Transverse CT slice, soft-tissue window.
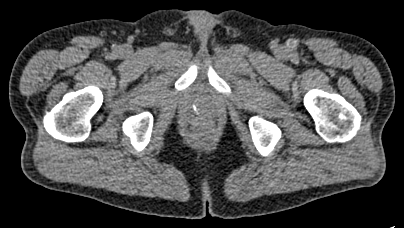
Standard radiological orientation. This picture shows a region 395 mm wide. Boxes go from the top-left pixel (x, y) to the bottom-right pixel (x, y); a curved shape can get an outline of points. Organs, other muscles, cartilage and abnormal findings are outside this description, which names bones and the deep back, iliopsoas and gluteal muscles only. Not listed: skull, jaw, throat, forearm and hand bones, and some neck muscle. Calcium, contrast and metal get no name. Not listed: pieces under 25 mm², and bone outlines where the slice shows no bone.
Pelvis.
Labeled structures:
Left ischium: (249, 117) to (280, 156)
Left pubic bone: (207, 66) to (229, 96)
Right ischium: (123, 112) to (152, 150)
Right pubic bone: (175, 64) to (196, 90)
Left femur: (304, 89) to (360, 141)
Right femur: (44, 85) to (102, 141)
Left gluteus maximus: (229, 145) to (371, 200)
Right gluteus maximus: (38, 143) to (186, 199)
Left iliopsoas: (306, 69) to (326, 87)
Right iliopsoas: (78, 60) to (108, 82)